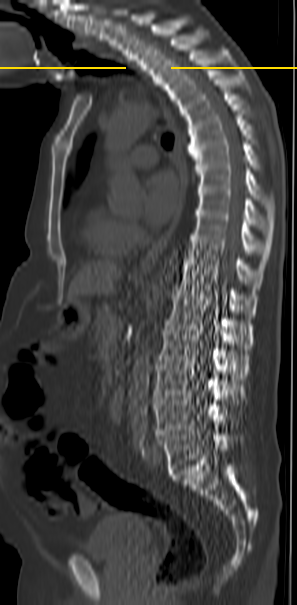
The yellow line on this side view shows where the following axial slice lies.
The line crosses the T2 vertebral body.
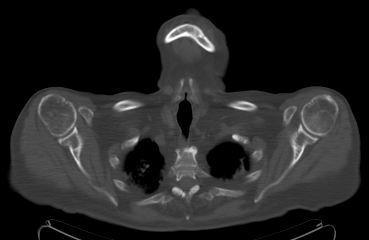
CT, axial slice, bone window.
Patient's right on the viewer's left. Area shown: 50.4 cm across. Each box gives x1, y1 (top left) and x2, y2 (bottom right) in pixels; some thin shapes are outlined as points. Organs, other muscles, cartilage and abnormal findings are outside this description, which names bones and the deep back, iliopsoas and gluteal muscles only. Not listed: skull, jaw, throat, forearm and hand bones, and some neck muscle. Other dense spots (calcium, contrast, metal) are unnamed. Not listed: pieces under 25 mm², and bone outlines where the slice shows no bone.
Labeled structures:
Part of T1: x1=186 y1=146 x2=195 y2=150
T2 vertebra: x1=174 y1=149 x2=196 y2=167
Part of T3: x1=176 y1=170 x2=194 y2=180
Part of T4: x1=201 y1=192 x2=212 y2=199 and x1=162 y1=196 x2=171 y2=203
Left 1st rib: x1=232 y1=135 x2=247 y2=143
Left 2nd rib: x1=252 y1=151 x2=261 y2=160
Left 3rd rib: x1=247 y1=171 x2=259 y2=181 and x1=196 y1=167 x2=208 y2=176
Left 4th rib: x1=211 y1=188 x2=240 y2=195
Right 1st rib: x1=122 y1=137 x2=138 y2=148
Right 2nd rib: x1=110 y1=157 x2=118 y2=167
Right 3rd rib: x1=114 y1=180 x2=126 y2=190 and x1=168 y1=167 x2=174 y2=175
Right 4th rib: x1=139 y1=193 x2=164 y2=204
Left clavicle: x1=232 y1=101 x2=257 y2=111
Right clavicle: x1=113 y1=101 x2=138 y2=111
Left humerus: x1=301 y1=95 x2=337 y2=135
Right humerus: x1=38 y1=94 x2=76 y2=137
Left scapula: outline 300,123 316,139 305,146 287,174 264,191 256,201 260,191 274,181 289,163 291,148 287,133 and x1=283 y1=106 x2=295 y2=126
Right scapula: outline 74,126 85,137 81,153 81,161 85,170 99,187 114,197 116,204 91,187 80,172 69,148 59,142 59,138 and x1=78 y1=107 x2=92 y2=125
Left deep back muscles: x1=192 y1=195 x2=213 y2=213
Right deep back muscles: x1=162 y1=197 x2=183 y2=215